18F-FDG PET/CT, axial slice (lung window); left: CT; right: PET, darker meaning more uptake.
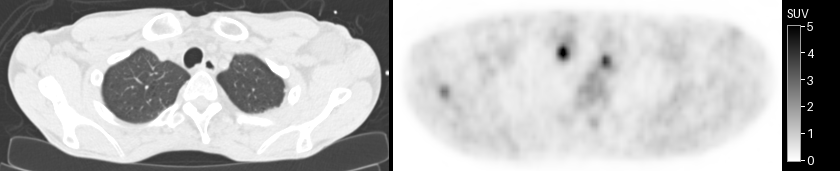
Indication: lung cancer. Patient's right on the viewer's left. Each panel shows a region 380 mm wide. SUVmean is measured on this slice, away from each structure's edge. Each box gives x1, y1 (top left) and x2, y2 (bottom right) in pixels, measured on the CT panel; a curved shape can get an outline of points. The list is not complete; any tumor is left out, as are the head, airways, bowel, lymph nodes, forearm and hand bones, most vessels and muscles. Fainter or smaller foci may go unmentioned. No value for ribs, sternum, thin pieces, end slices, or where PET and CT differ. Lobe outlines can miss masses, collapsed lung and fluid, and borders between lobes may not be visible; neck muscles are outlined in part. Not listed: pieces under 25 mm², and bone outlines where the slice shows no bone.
The slice passes through the chest.
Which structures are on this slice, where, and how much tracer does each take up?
[{"structure": "left upper lobe", "location": "x1=216 y1=54 x2=285 y2=113", "uptake": "SUVmean 0.5"}, {"structure": "right upper lobe", "location": "x1=101 y1=48 x2=189 y2=122", "uptake": "SUVmean 0.4"}, {"structure": "left deep back muscles", "location": "x1=209 y1=119 x2=237 y2=141", "uptake": "SUVmean 0.5"}, {"structure": "right deep back muscles", "location": "x1=167 y1=120 x2=197 y2=141", "uptake": "SUVmean 0.6"}, {"structure": "left clavicle", "location": "x1=215 y1=18 x2=248 y2=40", "uptake": "SUVmean 0.5"}, {"structure": "right clavicle", "location": "x1=142 y1=14 x2=179 y2=39", "uptake": "SUVmean 0.8"}, {"structure": "left scapula", "location": "outline 337,87 347,88 350,96 334,106 312,130 309,148 298,150 300,131 293,128 281,133 260,151 274,134 315,117", "uptake": "SUVmean 0.9"}, {"structure": "right scapula", "location": "outline 49,75 58,82 69,103 98,125 113,142 88,123 74,127 77,146 64,141 53,103 38,87 39,81", "uptake": "SUVmean 1.2"}, {"structure": "vertebrae (parts of two levels)", "location": "x1=184 y1=72 x2=216 y2=100 and outline 216,104 221,109 207,122 206,134 209,141 204,143 196,122 185,110 196,110 203,115 208,107 and x1=184 y1=104 x2=195 y2=109 and x1=168 y1=113 x2=183 y2=126", "uptake": "SUVmean 1.6"}, {"structure": "right ribs", "location": "x1=107 y1=51 x2=129 y2=64 and x1=92 y1=71 x2=101 y2=86 and x1=95 y1=102 x2=117 y2=124 and x1=149 y1=105 x2=176 y2=126"}, {"structure": "left ribs", "location": "x1=267 y1=60 x2=288 y2=78 and x1=289 y1=87 x2=299 y2=104 and x1=241 y1=116 x2=271 y2=124"}]
Focal uptake in the chest, right of the midline, next to the right upper lobe, at x1=164 y1=44 x2=175 y2=59: peak above SUV 5, the top of the scale. There is a focus of increased uptake in the chest, near the midline (peak SUV 4.0 in this picture), at x1=209 y1=56 x2=216 y2=66.